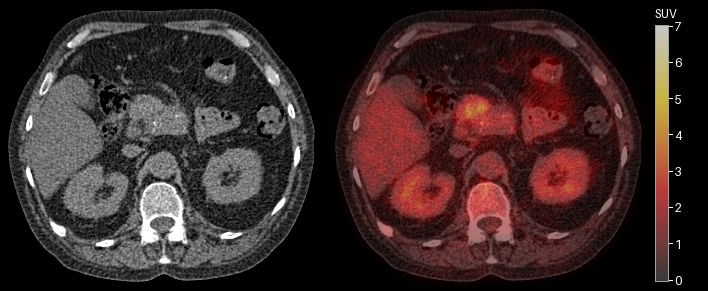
PET/CT with FDG, axial slice; CT on the left, PET fused with CT on the right.
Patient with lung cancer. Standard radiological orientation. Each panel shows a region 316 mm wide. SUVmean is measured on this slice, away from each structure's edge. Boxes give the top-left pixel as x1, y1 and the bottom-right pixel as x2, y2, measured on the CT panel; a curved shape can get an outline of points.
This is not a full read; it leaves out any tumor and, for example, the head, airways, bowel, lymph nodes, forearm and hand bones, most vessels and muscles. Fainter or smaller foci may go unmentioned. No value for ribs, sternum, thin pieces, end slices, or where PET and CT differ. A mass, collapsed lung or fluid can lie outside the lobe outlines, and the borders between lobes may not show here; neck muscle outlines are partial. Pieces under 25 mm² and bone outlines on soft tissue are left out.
The slice passes through the abdomen.
Gallbladder at x1=80 y1=82 x2=93 y2=107. The left kidney is at x1=203 y1=148 x2=262 y2=203, SUVmean about 2.2, above the liver. Right kidney, x1=63 y1=164 x2=128 y2=217, SUVmean about 2.4, above the liver. The liver is at x1=30 y1=74 x2=102 y2=197, SUVmean about 1.8. Pancreas x1=140 y1=97 x2=186 y2=135: SUVmean about 2.4, above the liver. Aorta, x1=147 y1=151 x2=176 y2=178, SUVmean about 1.6, similar to the liver. The inferior vena cava is at x1=121 y1=144 x2=140 y2=156. Portal and splenic vein: x1=157 y1=125 x2=173 y2=133. The left deep back muscles are at x1=174 y1=234 x2=245 y2=266, SUVmean about 0.7. The right deep back muscles are at x1=83 y1=242 x2=157 y2=267, SUVmean about 0.9. Right psoas: x1=130 y1=210 x2=137 y2=223. The vertebrae (parts of two levels) are at x1=140 y1=182 x2=186 y2=244 and x1=169 y1=231 x2=179 y2=240 and x1=149 y1=234 x2=157 y2=241 and x1=160 y1=256 x2=168 y2=261, SUVmean about 2.3. Right ribs: x1=40 y1=74 x2=49 y2=93 and x1=27 y1=114 x2=31 y2=129 and x1=26 y1=167 x2=32 y2=186 and x1=50 y1=221 x2=65 y2=235 and x1=97 y1=241 x2=113 y2=246. Left ribs at x1=287 y1=104 x2=294 y2=116 and x1=295 y1=145 x2=299 y2=164 and x1=272 y1=198 x2=285 y2=213 and x1=221 y1=233 x2=240 y2=238.